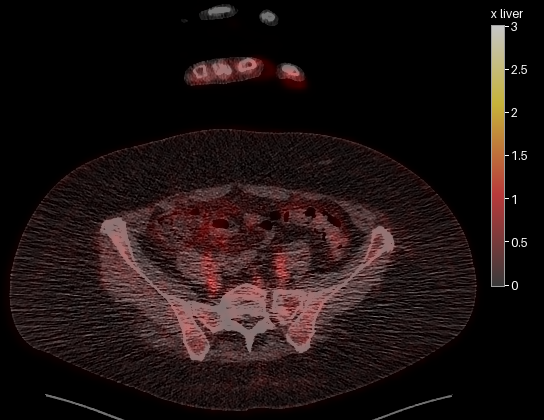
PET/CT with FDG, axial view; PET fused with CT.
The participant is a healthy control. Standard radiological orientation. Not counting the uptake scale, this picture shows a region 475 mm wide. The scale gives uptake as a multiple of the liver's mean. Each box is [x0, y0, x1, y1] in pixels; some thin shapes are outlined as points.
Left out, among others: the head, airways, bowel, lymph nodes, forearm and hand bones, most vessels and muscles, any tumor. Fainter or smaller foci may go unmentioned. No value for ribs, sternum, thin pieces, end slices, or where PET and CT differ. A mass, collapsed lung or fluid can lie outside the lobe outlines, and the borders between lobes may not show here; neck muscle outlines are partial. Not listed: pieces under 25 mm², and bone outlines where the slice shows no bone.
Pelvic level.
| Structure | Location | Uptake |
|---|---|---|
| right iliac artery | [210, 259, 220, 271] | - |
| left iliac vein | [276, 262, 289, 278] | - |
| right iliac vein | [210, 272, 221, 287] | - |
| left deep back muscles | [254, 333, 286, 358] | mean uptake 0.2 times the liver's |
| right deep back muscles | [211, 335, 244, 361] | mean uptake 0.2 times the liver's |
| right gluteus maximus | [134, 322, 180, 354] | mean uptake 0.2 times the liver's |
| left gluteus medius | outline 382,255 387,256 387,266 380,281 352,309 329,326 322,326 319,316 325,305 | mean uptake 0.2 times the liver's |
| right gluteus medius | outline 104,248 166,304 180,331 176,334 165,331 135,306 116,300 107,291 100,277 99,255 | mean uptake 0.3 times the liver's |
| left iliacus | outline 365,235 369,235 366,252 349,274 324,286 311,286 313,276 343,265 358,249 | mean uptake 0.2 times the liver's |
| left psoas | [282, 242, 310, 274] | mean uptake 0.3 times the liver's |
| right iliacus | outline 134,245 138,245 162,272 184,282 190,294 182,297 160,286 140,266 134,255 | mean uptake 0.2 times the liver's |
| right psoas | [177, 250, 212, 283] | mean uptake 0.3 times the liver's |
| left ilium | outline 376,225 390,233 391,249 323,303 316,315 308,348 296,351 286,335 291,323 301,313 307,293 343,281 364,257 371,230 | mean uptake 0.4 times the liver's |
| right ilium | outline 116,217 125,221 133,255 142,269 169,294 190,302 192,318 209,344 203,360 194,360 189,355 181,326 168,301 126,262 109,235 102,232 103,223 | mean uptake 0.4 times the liver's |
| sacrum | [191, 284, 306, 348] | mean uptake 0.4 times the liver's |